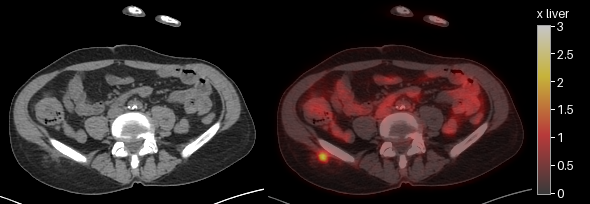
PET/CT with FDG, transverse slice; left: CT; right: fused PET/CT.
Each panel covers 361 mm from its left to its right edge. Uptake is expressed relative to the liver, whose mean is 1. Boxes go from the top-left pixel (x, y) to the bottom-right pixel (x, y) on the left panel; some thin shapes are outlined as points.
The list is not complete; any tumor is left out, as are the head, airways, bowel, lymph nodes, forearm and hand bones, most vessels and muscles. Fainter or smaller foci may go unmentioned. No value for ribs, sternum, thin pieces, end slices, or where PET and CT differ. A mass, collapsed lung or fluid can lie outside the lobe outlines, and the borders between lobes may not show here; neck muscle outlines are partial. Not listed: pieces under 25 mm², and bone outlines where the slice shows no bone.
Lower abdomen, at the iliac crests.
Left common iliac artery: (134, 101) to (142, 108). Right common iliac artery at (127, 103) to (133, 108). Left deep back muscles, (142, 153) to (177, 178), mean uptake 0.2 times the liver's. Right deep back muscles, (93, 155) to (131, 181), mean uptake 0.2 times the liver's. The left psoas is at (151, 106) to (173, 133), mean uptake 0.2 times the liver's. Right psoas, (86, 116) to (108, 138), mean uptake 0.2 times the liver's. The left ilium is at outline (217, 123) (216, 131) (207, 141) (189, 155) (183, 156) (185, 147), mean uptake 0.3 times the liver's. The right ilium is at outline (51, 139) (76, 151) (85, 160) (77, 160) (60, 152) (53, 145), mean uptake 0.4 times the liver's. Vertebrae (parts of two levels): (112, 113) to (148, 136) and (140, 134) to (157, 152) and (112, 142) to (122, 153) and (139, 146) to (152, 155) and (115, 148) to (126, 156) and (132, 155) to (137, 168).
A focus of increased uptake lies in the right buttock or hip region, at (53, 155) to (56, 159); peak uptake 2.3 times the liver's mean.